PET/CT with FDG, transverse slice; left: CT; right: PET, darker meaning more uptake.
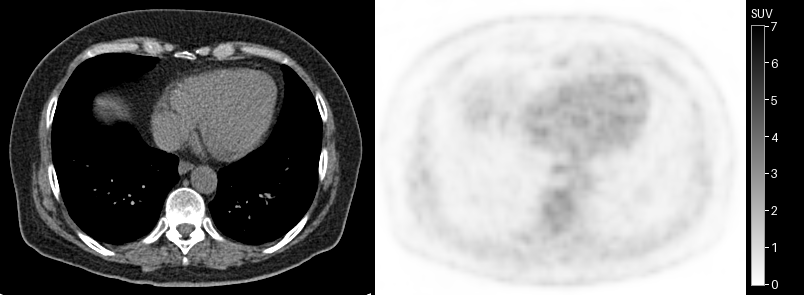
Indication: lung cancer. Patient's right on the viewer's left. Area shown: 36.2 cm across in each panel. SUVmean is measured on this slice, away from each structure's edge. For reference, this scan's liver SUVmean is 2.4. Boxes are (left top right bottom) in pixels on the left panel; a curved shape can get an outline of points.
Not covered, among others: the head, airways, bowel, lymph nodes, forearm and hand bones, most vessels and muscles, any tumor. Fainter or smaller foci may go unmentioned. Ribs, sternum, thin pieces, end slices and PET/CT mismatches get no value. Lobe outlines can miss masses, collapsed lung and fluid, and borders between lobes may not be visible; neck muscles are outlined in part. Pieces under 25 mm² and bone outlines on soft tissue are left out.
Thoracic level.
Outlined structures:
Liver: (99 100 110 107)
Left lower lobe: (210 134 321 244); SUVmean 0.5, well below the liver
Right lower lobe: (51 106 178 245); SUVmean 0.5, well below the liver
Right middle lobe: (53 54 157 122); SUVmean 0.4, well below the liver
Left upper lobe: (267 66 321 142); SUVmean 0.4, well below the liver
Myocardium: outline 254,72 269,75 277,84 274,119 263,139 252,150 240,156 222,156 202,136 201,118 239,81; SUVmean 1.8, below the liver
Right atrium: (151 97 197 148); SUVmean 1.9, below the liver
Left ventricle: (207 80 272 145); SUVmean 2.0, below the liver
Right ventricle: (173 67 253 119); SUVmean 1.8, below the liver
Aorta: (191 166 217 194); SUVmean 1.7, below the liver
Inferior vena cava: (153 134 180 151)
Left deep back muscles: (190 243 240 265); SUVmean 1.0
Right deep back muscles: (131 243 180 265); SUVmean 1.1
Sternum: (180 52 192 57)
Vertebrae (parts of two levels): (167 189 204 236) and (167 234 203 253)
Right ribs: (47 97 56 128) and (48 166 58 200) and (143 218 166 243) and (81 234 113 254)
Left ribs: (316 95 326 120) and (319 151 326 180) and (264 218 306 253) and (203 218 222 240)